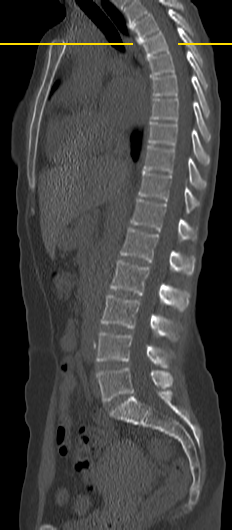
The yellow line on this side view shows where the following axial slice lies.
The line crosses the T5 vertebral body.
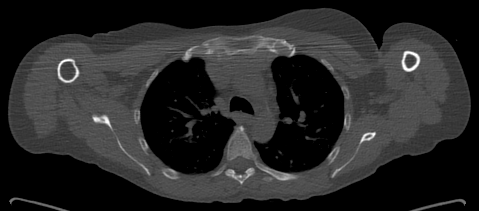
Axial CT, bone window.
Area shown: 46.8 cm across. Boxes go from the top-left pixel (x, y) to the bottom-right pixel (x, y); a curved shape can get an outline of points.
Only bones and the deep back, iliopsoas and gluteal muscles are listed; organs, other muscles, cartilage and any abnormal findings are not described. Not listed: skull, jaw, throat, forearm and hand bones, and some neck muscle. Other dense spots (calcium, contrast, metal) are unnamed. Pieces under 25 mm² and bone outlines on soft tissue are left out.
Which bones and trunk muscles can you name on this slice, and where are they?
The T5 vertebra is at (226, 126) to (253, 159) and (225, 172) to (253, 184). Part of T6: (245, 168) to (253, 173) and (263, 177) to (272, 181) and (226, 169) to (235, 173). The left 1st rib is at (282, 40) to (295, 56). Left 2nd rib: (322, 59) to (332, 70). The left 3rd rib is at (342, 86) to (349, 98). Left 4th rib at (345, 114) to (350, 130). Left 5th rib: (328, 146) to (338, 164). Left 6th rib at (253, 156) to (298, 180). Right 1st rib at (183, 46) to (195, 59). The right 2nd rib is at (146, 69) to (158, 85). Right 3rd rib: (134, 109) to (139, 122). Right 4th rib: (139, 137) to (147, 153). Right 5th rib at (162, 168) to (178, 178). Right 6th rib at (214, 165) to (225, 175). The sternum is at (213, 36) to (266, 55). The right clavicle is at (215, 53) to (222, 58). Left humerus at (401, 50) to (420, 71). Right humerus at (57, 58) to (79, 83). The left scapula is at (332, 131) to (375, 175). The right scapula is at outline (101, 114) (108, 117) (122, 147) (146, 167) (149, 173) (121, 149) (113, 133) (106, 125) (94, 121) (93, 115). Left deep back muscles at (246, 176) to (272, 190). The right deep back muscles are at (208, 177) to (238, 193).